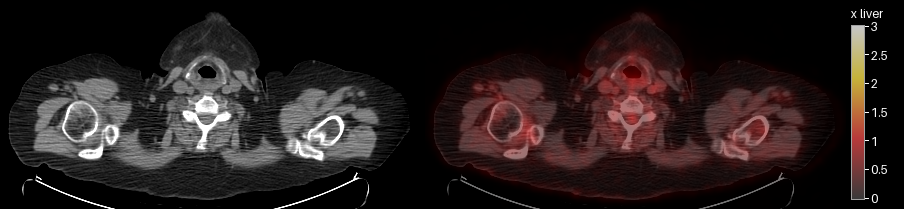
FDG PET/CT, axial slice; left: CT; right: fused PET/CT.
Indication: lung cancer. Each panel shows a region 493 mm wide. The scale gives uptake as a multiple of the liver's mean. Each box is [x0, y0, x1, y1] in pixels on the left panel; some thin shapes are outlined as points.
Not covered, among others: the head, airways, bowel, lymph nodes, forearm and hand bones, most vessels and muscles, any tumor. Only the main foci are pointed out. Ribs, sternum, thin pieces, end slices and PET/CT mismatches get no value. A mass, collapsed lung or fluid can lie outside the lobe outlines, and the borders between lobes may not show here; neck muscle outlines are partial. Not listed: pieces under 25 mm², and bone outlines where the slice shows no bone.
Level of the lower cervical spine.
[{"structure": "left deep back muscles (part)", "location": "[209, 126, 228, 146]", "uptake": "mean uptake 0.5 times the liver's"}, {"structure": "right deep back muscles (part)", "location": "[175, 124, 197, 144]", "uptake": "mean uptake 0.5 times the liver's"}, {"structure": "left clavicle", "location": "[290, 142, 298, 152]"}, {"structure": "right clavicle", "location": "[102, 126, 117, 143]"}, {"structure": "left humerus", "location": "[308, 115, 344, 144]", "uptake": "mean uptake 0.6 times the liver's"}, {"structure": "right humerus", "location": "[62, 103, 97, 141]", "uptake": "mean uptake 0.3 times the liver's"}, {"structure": "left scapula", "location": "[298, 135, 322, 158]"}, {"structure": "right scapula", "location": "[79, 132, 104, 157]"}, {"structure": "cervical vertebrae (parts of two levels)", "location": "[188, 97, 226, 112] and outline 186,110 194,113 198,121 205,126 211,124 223,112 230,116 217,121 207,129 204,147 198,148 203,130 197,122 188,120 184,116 183,112"}]